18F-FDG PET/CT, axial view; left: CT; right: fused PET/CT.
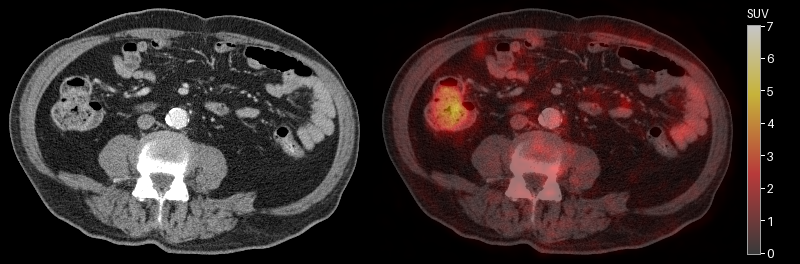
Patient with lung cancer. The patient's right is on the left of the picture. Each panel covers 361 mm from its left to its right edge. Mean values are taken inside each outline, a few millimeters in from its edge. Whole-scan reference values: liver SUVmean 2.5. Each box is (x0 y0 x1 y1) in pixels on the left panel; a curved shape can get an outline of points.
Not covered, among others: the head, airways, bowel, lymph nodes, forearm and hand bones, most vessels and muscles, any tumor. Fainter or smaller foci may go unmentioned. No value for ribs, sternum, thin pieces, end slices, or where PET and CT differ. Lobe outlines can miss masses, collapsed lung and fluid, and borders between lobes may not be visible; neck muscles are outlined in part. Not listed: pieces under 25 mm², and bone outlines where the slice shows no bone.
Abdominal level.
[{"structure": "aorta", "location": "(165 108 187 127)", "uptake": "SUVmean 1.5, below the liver"}, {"structure": "inferior vena cava", "location": "(137 114 155 129)"}, {"structure": "left deep back muscles", "location": "(167 198 229 240)", "uptake": "SUVmean 0.7"}, {"structure": "right deep back muscles", "location": "(90 191 152 232)", "uptake": "SUVmean 0.6"}, {"structure": "left psoas", "location": "(194 145 224 186)", "uptake": "SUVmean 0.9"}, {"structure": "right psoas", "location": "(102 136 136 175)", "uptake": "SUVmean 0.7"}, {"structure": "vertebrae (parts of two levels)", "location": "outline 148,144 153,158 184,162 181,180 186,184 187,200 182,198 179,190 171,187 176,176 161,170 149,173 152,184 140,190 139,197 133,194 140,177 137,169 139,154 and (139 187 156 197) and (165 188 181 200)"}]
There is increased uptake outside the named organs at (74 101 87 118) (peak SUV 4.7 in this picture).